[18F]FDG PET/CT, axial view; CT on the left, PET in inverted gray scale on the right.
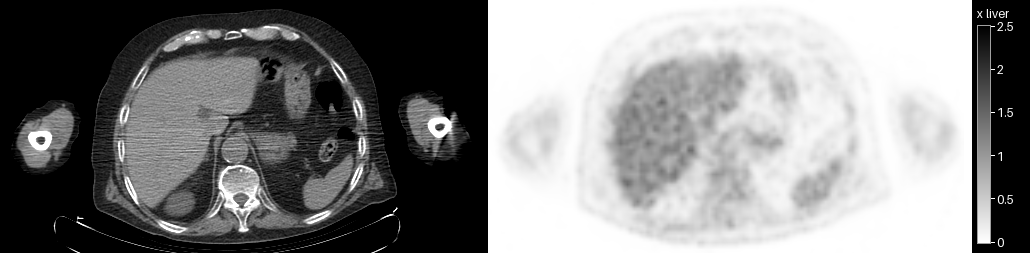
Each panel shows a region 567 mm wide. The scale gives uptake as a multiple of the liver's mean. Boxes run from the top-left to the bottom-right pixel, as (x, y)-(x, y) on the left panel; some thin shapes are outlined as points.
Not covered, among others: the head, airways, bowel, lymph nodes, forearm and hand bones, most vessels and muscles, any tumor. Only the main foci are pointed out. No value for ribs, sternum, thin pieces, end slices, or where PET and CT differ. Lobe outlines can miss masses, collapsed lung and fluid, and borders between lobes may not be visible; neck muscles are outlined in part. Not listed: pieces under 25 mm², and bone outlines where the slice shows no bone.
The slice passes through the abdomen.
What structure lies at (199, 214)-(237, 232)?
Right deep back muscles, mean uptake 0.5 times the liver's.
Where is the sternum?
At (228, 31)-(238, 38).
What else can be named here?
Left deep back muscles: (248, 213)-(291, 228); mean uptake 0.3 times the liver's
Aorta: (221, 137)-(247, 163); mean uptake 0.7 times the liver's
Right humerus: (28, 130)-(51, 150); mean uptake 0.2 times the liver's
Pancreas: (290, 137)-(294, 142)
Spleen: (303, 155)-(352, 209); mean uptake 0.8 times the liver's
Vertebrae (parts of two levels): (220, 165)-(258, 206) and (232, 206)-(253, 231); mean uptake 0.7 times the liver's
Stomach: (259, 57)-(311, 118) and (252, 132)-(290, 163); mean uptake 0.6 times the liver's
Left humerus: (428, 117)-(450, 137); mean uptake 0.2 times the liver's
Liver: (126, 57)-(260, 206); mean uptake on this slice 1.0 times the whole liver's mean
Left ribs: (333, 63)-(345, 82) and (353, 100)-(361, 118) and (359, 138)-(364, 155) and (350, 167)-(362, 189) and (304, 211)-(330, 223)
Right ribs: (133, 67)-(146, 88) and (120, 106)-(128, 123) and (118, 141)-(123, 161) and (125, 177)-(137, 204) and (208, 194)-(222, 217) and (159, 221)-(186, 232)
Inferior vena cava: (201, 122)-(215, 133)